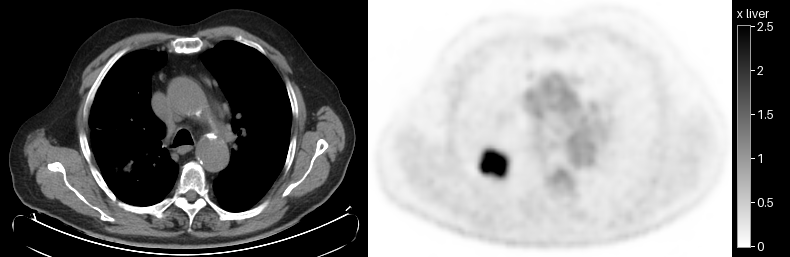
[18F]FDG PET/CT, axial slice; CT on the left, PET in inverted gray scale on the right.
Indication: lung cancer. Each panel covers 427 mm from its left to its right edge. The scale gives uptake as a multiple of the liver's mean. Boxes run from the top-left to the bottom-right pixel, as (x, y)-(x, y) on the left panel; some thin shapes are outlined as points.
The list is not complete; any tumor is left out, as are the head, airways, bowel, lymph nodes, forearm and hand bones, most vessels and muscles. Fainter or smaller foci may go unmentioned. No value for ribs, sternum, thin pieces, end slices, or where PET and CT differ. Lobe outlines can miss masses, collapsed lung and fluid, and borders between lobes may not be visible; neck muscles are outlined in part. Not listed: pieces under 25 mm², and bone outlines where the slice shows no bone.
The slice passes through the chest.
Left lower lobe, (213, 163)-(270, 211), mean uptake 0.2 times the liver's. Right lower lobe (92, 131)-(175, 205): mean uptake 0.3 times the liver's. The left upper lobe is at (202, 40)-(290, 184), mean uptake 0.2 times the liver's. Right upper lobe, (89, 51)-(176, 174), mean uptake 0.2 times the liver's. Aorta (169, 78)-(206, 115) and (195, 136)-(229, 171): mean uptake 0.8 times the liver's. Left deep back muscles (195, 209)-(223, 229): mean uptake 0.3 times the liver's. Right deep back muscles, (154, 209)-(187, 229), mean uptake 0.3 times the liver's. Left scapula at outline (321, 139) (326, 142) (326, 148) (314, 159) (303, 179) (288, 193) (283, 195) (291, 184) (300, 180) (306, 173) (316, 151) (317, 142). Right scapula at outline (55, 162) (59, 162) (63, 166) (66, 180) (71, 187) (88, 203) (113, 219) (102, 219) (95, 208) (86, 203) (66, 184) (60, 171) (53, 171) (48, 167) (49, 164). Sternum: (173, 38)-(201, 53). Vertebra, (180, 163)-(204, 194) and outline (177, 200) (188, 204) (203, 201) (205, 204) (194, 214) (190, 222) (188, 213) (175, 204), mean uptake 0.8 times the liver's. Right ribs at outline (123, 51) (103, 76) (84, 111) (89, 92) (99, 75) (111, 58) and (80, 137)-(89, 160) and (93, 171)-(114, 198) and outline (175, 195) (174, 199) (156, 214) (152, 212) (135, 212) (127, 209) (125, 206) (134, 208) (151, 207) (165, 200) (170, 200). Left ribs: (243, 40)-(264, 53) and (287, 85)-(297, 116) and (285, 141)-(294, 171) and outline (206, 195) (211, 203) (227, 213) (242, 213) (264, 205) (258, 213) (252, 216) (240, 219) (222, 218) (207, 201).
Focal uptake in the right lung field, at (112, 149)-(139, 177): peak over 2.5 x liver, where the scale ends.